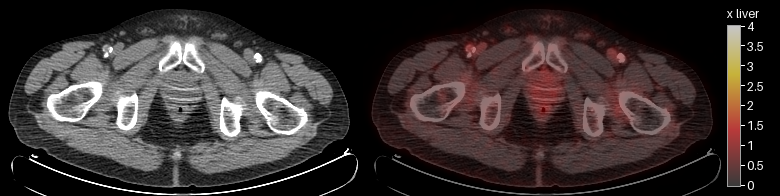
[18F]FDG PET/CT, axial slice; CT on the left, PET fused with CT on the right.
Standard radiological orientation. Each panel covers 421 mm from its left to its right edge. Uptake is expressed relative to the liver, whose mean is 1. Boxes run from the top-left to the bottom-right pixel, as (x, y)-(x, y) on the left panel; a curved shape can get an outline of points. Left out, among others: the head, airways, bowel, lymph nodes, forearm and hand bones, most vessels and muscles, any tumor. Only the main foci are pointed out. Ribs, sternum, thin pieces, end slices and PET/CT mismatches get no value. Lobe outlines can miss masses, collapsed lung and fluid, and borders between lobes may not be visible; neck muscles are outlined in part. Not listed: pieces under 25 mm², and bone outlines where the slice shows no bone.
The slice passes through the pelvis.
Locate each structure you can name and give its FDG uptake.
The left femoral artery is at (254, 54)-(260, 61). The right femoral artery is at (103, 45)-(110, 53). The left femoral vein is at (245, 51)-(250, 57). Left gluteus maximus, (191, 139)-(300, 172), mean uptake 0.2 times the liver's. Right gluteus maximus (46, 122)-(159, 169): mean uptake 0.2 times the liver's. Left iliopsoas, (263, 63)-(287, 91), mean uptake 0.2 times the liver's. Right iliopsoas, (73, 55)-(100, 77), mean uptake 0.3 times the liver's. Left ischium, (220, 98)-(242, 136), mean uptake 0.4 times the liver's. Left pubic bone, (183, 41)-(204, 72), mean uptake 0.3 times the liver's. The right ischium is at (117, 95)-(137, 130), mean uptake 0.4 times the liver's. Right pubic bone, (159, 42)-(181, 71), mean uptake 0.4 times the liver's. Coccyx or lowest sacrum: (173, 152)-(179, 156). Left femur (256, 90)-(306, 134): mean uptake 0.2 times the liver's. Right femur, (47, 81)-(102, 121), mean uptake 0.3 times the liver's.